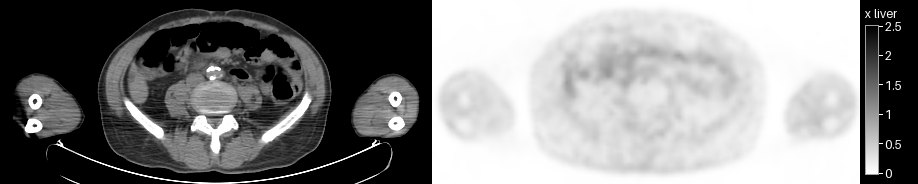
[18F]FDG PET/CT, axial slice; CT on the left, PET in inverted gray scale on the right.
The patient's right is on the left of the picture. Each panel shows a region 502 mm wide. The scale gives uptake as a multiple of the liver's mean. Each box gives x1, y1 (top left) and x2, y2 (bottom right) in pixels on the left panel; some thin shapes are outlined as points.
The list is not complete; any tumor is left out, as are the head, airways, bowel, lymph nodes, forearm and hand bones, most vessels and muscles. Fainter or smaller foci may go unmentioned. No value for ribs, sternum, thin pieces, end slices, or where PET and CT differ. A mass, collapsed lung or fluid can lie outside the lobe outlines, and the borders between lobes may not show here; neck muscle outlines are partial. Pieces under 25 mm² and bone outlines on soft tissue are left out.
Level of the iliac crests.
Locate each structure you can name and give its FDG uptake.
| Structure | Location | Uptake |
|---|---|---|
| liver | x1=130 y1=76 x2=147 y2=102 | mean uptake on this slice 0.8 times the whole liver's mean |
| aorta | x1=210 y1=71 x2=216 y2=74 | - |
| left common iliac artery | x1=218 y1=72 x2=222 y2=76 | - |
| IVC | x1=187 y1=74 x2=203 y2=83 | - |
| left paraspinal muscles | x1=221 y1=133 x2=259 y2=166 | about 0.3 x liver |
| right paraspinal muscles | x1=165 y1=130 x2=209 y2=166 | about 0.3 x liver |
| left psoas muscle | x1=239 y1=86 x2=260 y2=108 | about 0.3 x liver |
| right psoas muscle | x1=166 y1=82 x2=188 y2=116 | about 0.3 x liver |
| left iliac bone | outline 307,93 310,101 303,113 271,140 262,142 263,135 293,112 | - |
| right iliac bone | outline 125,99 162,130 162,138 150,132 131,114 | - |
| vertebrae (parts of two levels) | x1=224 y1=115 x2=237 y2=128 and x1=191 y1=116 x2=205 y2=130 and outline 223,122 230,128 218,135 219,149 215,152 211,148 212,136 198,127 202,123 206,123 215,130 | - |